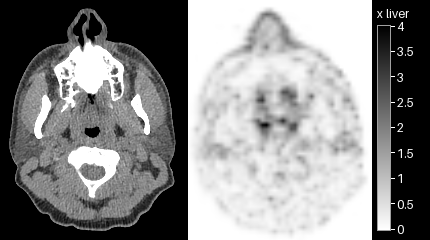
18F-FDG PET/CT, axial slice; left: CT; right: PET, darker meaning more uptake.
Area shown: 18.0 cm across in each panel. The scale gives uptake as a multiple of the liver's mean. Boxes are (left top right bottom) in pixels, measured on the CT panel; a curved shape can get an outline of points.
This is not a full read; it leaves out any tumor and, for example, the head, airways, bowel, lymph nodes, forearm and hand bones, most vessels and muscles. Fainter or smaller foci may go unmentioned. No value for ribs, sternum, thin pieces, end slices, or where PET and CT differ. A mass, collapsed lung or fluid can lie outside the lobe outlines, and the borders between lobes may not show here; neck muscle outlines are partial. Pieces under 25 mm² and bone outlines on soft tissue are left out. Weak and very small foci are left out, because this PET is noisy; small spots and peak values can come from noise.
Level of the upper cervical spine.
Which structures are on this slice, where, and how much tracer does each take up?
Cervical vertebra: (74 148 119 196); mean uptake 0.7 times the liver's
Focal uptake at the level of the upper neck, near the midline, in front of the spine, at (65 86 116 139): peak uptake 3.9 times the liver's mean. Focal uptake at the level of the upper neck, over 4 cm in front of the spine, near the midline, at (55 12 111 51): peak uptake 2.3 times the liver's mean. Focal uptake at the level of the upper neck, over 4 cm in front of the spine, at (120 94 125 99): peak uptake 2.3 times the liver's mean.